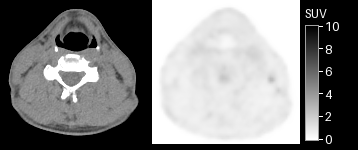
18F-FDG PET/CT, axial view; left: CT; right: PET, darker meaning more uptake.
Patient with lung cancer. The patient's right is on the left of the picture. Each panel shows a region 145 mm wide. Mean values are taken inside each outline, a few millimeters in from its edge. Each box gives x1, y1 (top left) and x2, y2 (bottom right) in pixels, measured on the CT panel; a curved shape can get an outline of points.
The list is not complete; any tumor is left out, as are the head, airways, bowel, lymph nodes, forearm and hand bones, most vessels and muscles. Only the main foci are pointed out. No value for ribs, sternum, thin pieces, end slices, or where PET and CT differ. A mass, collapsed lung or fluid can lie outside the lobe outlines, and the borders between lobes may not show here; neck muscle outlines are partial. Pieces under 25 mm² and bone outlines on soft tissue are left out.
Middle of the neck.
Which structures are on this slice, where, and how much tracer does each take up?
On this slice:
- Cervical vertebrae (parts of two levels): x1=67 y1=55 x2=77 y2=57 and x1=44 y1=58 x2=97 y2=90 and x1=61 y1=90 x2=69 y2=98